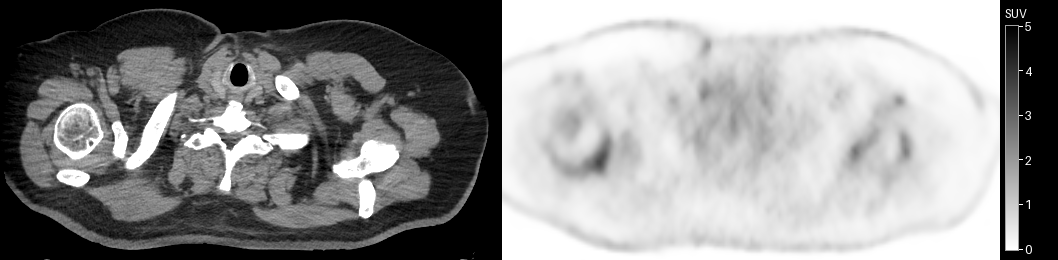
[18F]FDG PET/CT, axial view; left: CT; right: PET, darker meaning more uptake.
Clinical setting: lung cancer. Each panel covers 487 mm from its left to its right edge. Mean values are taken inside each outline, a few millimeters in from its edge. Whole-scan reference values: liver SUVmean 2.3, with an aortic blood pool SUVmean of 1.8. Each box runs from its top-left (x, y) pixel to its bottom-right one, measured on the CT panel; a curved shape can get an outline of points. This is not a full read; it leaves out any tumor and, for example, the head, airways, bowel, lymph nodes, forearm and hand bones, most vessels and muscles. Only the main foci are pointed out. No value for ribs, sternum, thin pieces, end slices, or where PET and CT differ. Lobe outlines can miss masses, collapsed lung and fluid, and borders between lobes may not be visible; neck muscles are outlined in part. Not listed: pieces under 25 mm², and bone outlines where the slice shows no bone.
Level of the thoracic inlet.
Outlined structures:
Left thyroid lobe: (248, 86) to (261, 99)
Right thyroid lobe: (212, 73) to (224, 97)
Left deep back muscles: (235, 156) to (268, 195); SUVmean 0.9
Right deep back muscles: (192, 150) to (221, 183); SUVmean 1.0
Left clavicle: (276, 76) to (298, 100); SUVmean 0.6
Right clavicle: outline (172, 93) (176, 95) (174, 102) (154, 148) (139, 165) (126, 168) (123, 161) (138, 148) (157, 107); SUVmean 0.6
Left humerus: (374, 136) to (393, 146)
Right humerus: (54, 104) to (102, 160); SUVmean 1.0
Left scapula: (333, 140) to (398, 216); SUVmean 1.0
Right scapula: (108, 122) to (127, 160) and (58, 168) to (88, 186); SUVmean 1.4
Vertebrae (parts of two levels): (212, 103) to (250, 131) and (190, 119) to (204, 121) and (185, 130) to (224, 149) and (207, 135) to (219, 142) and outline (248, 136) (258, 137) (271, 149) (263, 154) (245, 152) (240, 155) (230, 168) (228, 189) (221, 188) (227, 168) (225, 153); SUVmean 1.7
Left rib: (263, 133) to (308, 148)
There is a focus of increased uptake at the level of the lower neck, 13 cm right of the midline (peak SUV 3.6 in this picture), at (93, 152) to (103, 167).